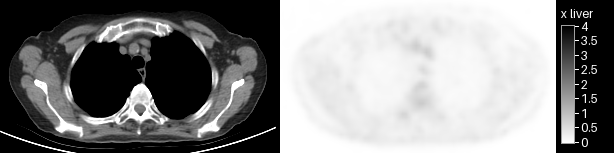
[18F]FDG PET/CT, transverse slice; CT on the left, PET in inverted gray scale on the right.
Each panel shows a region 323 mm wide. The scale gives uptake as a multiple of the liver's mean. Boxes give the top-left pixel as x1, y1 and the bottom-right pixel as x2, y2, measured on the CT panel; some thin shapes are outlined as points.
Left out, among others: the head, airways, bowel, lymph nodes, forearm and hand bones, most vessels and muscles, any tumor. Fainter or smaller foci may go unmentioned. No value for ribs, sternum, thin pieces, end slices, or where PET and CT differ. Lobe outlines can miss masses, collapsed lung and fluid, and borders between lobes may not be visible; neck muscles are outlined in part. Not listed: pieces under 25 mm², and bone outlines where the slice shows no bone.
The slice passes through the chest.
[{"structure": "left upper lobe", "location": "x1=146 y1=32 x2=210 y2=119", "uptake": "mean uptake 0.1 times the liver's"}, {"structure": "right upper lobe", "location": "x1=71 y1=43 x2=141 y2=116", "uptake": "mean uptake 0.1 times the liver's"}, {"structure": "left deep back muscles", "location": "x1=143 y1=121 x2=161 y2=131"}, {"structure": "right deep back muscles", "location": "x1=118 y1=120 x2=135 y2=132"}, {"structure": "left scapula", "location": "outline 241,79 243,80 242,84 233,91 229,105 217,120 218,128 216,130 206,130 199,134 199,129 213,120 224,109 230,99 232,84"}, {"structure": "right scapula", "location": "outline 35,80 46,84 47,97 51,106 65,121 81,127 81,133 72,129 63,131 57,129 59,119 49,106 45,92 36,85"}, {"structure": "sternum", "location": "x1=118 y1=18 x2=159 y2=34"}, {"structure": "vertebrae (parts of two levels)", "location": "x1=132 y1=84 x2=150 y2=96 and x1=117 y1=98 x2=162 y2=123 and x1=136 y1=118 x2=142 y2=123"}, {"structure": "right ribs", "location": "x1=71 y1=48 x2=82 y2=66 and x1=66 y1=87 x2=72 y2=101 and outline 127,101 128,104 125,110 116,120 113,119 112,121 94,123 87,121 85,118 109,117 116,113"}, {"structure": "left ribs", "location": "x1=193 y1=39 x2=205 y2=55 and x1=212 y1=71 x2=216 y2=87 and x1=192 y1=101 x2=210 y2=119 and x1=151 y1=102 x2=155 y2=109"}]